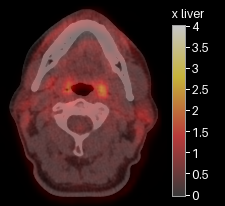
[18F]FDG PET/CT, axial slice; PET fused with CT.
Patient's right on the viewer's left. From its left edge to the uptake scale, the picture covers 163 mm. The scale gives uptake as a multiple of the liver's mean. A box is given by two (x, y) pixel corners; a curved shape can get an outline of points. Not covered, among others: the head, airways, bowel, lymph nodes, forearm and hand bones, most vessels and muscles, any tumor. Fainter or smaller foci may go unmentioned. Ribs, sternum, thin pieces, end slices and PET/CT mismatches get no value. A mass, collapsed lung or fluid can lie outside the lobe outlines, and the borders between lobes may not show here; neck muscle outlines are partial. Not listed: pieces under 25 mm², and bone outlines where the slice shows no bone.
Level of the upper cervical spine.
[{"structure": "cervical vertebra", "location": "(53, 99)-(109, 130) and (71, 133)-(86, 155)", "uptake": "mean uptake 0.7 times the liver's"}]
A focus of increased uptake lies at the level of the upper neck, left of the midline, in front of the spine, at (93, 82)-(107, 97); peak uptake 2.2 times the liver's mean. Focal uptake at the level of the upper neck, right of the midline, in front of the spine, at (63, 80)-(73, 93): peak uptake 1.9 times the liver's mean.